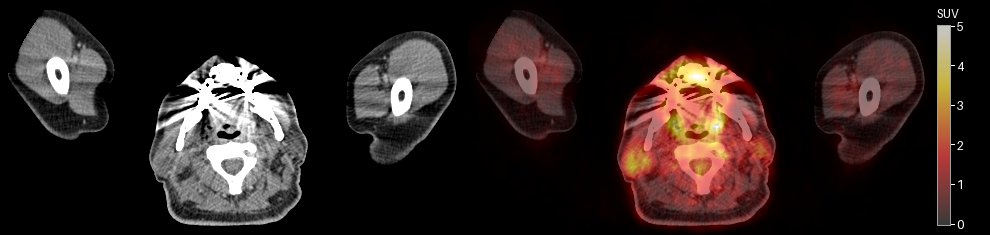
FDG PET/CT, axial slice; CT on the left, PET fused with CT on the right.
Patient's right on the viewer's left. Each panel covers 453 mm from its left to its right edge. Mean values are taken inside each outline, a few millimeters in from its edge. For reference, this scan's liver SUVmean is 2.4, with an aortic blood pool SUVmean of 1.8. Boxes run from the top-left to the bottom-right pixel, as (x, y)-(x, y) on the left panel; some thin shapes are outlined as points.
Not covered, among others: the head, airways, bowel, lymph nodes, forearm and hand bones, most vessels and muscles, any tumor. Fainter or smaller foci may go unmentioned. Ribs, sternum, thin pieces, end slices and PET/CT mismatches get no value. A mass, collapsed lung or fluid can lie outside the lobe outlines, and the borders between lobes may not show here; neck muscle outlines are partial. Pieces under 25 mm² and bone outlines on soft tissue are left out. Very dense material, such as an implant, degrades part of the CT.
Level of the upper cervical spine.
| Structure | Location | Uptake |
|---|---|---|
| left humerus | (391, 77)-(411, 116) | mean SUV 0.4 |
| right humerus | (47, 56)-(68, 94) | mean SUV 0.5 |
| cervical vertebra | (208, 143)-(254, 192) | mean SUV 2.4 |
Focal uptake at the level of the upper neck, over 4 cm in front of the spine, near the midline, at (201, 64)-(241, 84): peak above the display maximum of SUV 5. There is a focus of increased uptake at the level of the upper neck, left of the midline, in front of the spine (peak above the display maximum of SUV 5), at (238, 108)-(256, 133). Focal uptake at the level of the upper neck, right of the midline, in front of the spine, at (200, 116)-(215, 134): SUV up to 4.2 here. There is a focus of increased uptake at the level of the upper neck, far right of the midline (SUV up to 3.5 here), at (161, 157)-(167, 169).